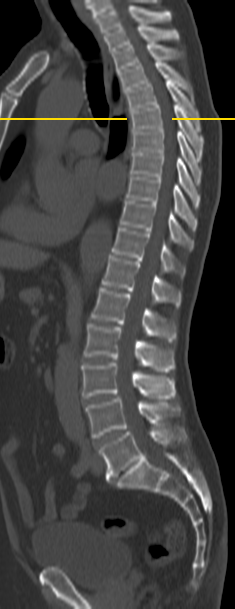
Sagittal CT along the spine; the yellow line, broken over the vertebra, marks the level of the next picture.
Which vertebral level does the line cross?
The slice is at T6.
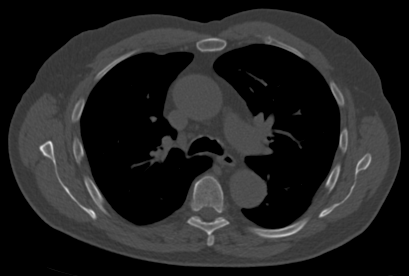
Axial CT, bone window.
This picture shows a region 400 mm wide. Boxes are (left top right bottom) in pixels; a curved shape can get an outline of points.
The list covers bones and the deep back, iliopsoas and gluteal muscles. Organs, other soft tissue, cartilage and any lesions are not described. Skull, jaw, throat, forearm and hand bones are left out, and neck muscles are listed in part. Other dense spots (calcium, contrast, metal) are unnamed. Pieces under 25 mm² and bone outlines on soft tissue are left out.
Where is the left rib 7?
Outline 304,218 306,220 301,227 287,235 264,236 255,233 248,227 278,230 292,226.
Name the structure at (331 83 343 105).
Left rib 4.
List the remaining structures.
Left rib 3: (268 39 302 57)
Left paraspinal muscles: (217 228 253 247)
Sternum: (197 38 225 51)
Part of T5: (208 235 213 245)
Right rib 3: (94 52 132 81)
Left scapula: outline 367,153 371,157 370,163 357,174 348,197 329,213 319,217 321,211 341,201 347,195 354,181 356,164
Left rib 5: (339 130 347 153)
Right rib 6: (85 177 107 213)
Right rib 4: (72 100 83 121)
T6: (193 177 222 211) and (188 217 228 234)
Right paraspinal muscles: (166 226 203 245)
Right rib 5: (74 139 82 162)
Right scapula: outline 46,141 50,141 53,145 59,178 82,205 95,213 95,218 73,200 59,182 53,162 39,148
Left rib 6: (326 166 339 192)